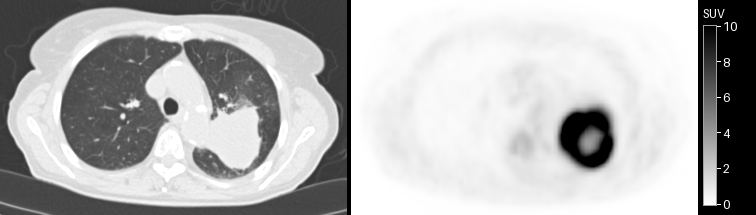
PET/CT with FDG, axial slice (lung window); left: CT; right: PET, darker meaning more uptake.
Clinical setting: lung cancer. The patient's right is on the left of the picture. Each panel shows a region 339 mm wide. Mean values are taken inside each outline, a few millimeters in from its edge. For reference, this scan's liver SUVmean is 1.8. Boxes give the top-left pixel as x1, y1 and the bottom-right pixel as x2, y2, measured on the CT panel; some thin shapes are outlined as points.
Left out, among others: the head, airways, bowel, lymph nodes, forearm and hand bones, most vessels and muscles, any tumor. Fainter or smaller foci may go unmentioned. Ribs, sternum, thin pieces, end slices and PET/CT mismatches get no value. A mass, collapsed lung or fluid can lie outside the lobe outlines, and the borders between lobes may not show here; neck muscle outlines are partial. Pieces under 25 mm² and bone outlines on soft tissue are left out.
Chest.
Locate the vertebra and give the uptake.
At x1=156 y1=131 x2=183 y2=158 and x1=153 y1=163 x2=184 y2=179; SUVmean 2.2.
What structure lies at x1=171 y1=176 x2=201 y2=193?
Left deep back muscles, SUVmean 0.9.
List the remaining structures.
Left ribs: x1=268 y1=68 x2=281 y2=90 and x1=279 y1=122 x2=286 y2=147 and x1=254 y1=163 x2=270 y2=179 and x1=208 y1=180 x2=228 y2=186
Left scapula: outline 308,127 312,127 313,132 297,145 286,165 260,188 264,181 289,158 295,142 303,130
Left upper lobe: outline 194,39 229,43 241,49 266,69 275,86 280,108 277,137 264,160 252,170 262,158 266,145 263,115 247,101 229,102 211,114 213,105 207,85 185,53 184,43; SUVmean 0.5, well below the liver
Right deep back muscles: x1=133 y1=171 x2=161 y2=190; SUVmean 0.7
Right ribs: x1=71 y1=42 x2=95 y2=65 and x1=54 y1=94 x2=59 y2=122 and x1=62 y1=145 x2=79 y2=167
Left lower lobe: x1=193 y1=148 x2=250 y2=178
Right scapula: outline 29,117 37,124 50,152 70,170 73,176 69,175 49,154 42,140 29,127 27,123
Sternum: x1=161 y1=26 x2=187 y2=40
Right upper lobe: x1=60 y1=35 x2=181 y2=170; SUVmean 0.3, well below the liver
Aorta: x1=164 y1=63 x2=207 y2=142; SUVmean 1.0, below the liver
Increased uptake in the left lung field, in or next to the left upper lobe covers x1=206 y1=103 x2=265 y2=171 (peak above SUV 10, the top of the scale).